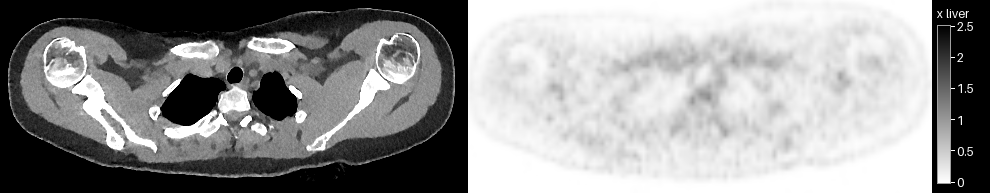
18F-FDG PET/CT, transverse slice; left: CT; right: PET, darker meaning more uptake.
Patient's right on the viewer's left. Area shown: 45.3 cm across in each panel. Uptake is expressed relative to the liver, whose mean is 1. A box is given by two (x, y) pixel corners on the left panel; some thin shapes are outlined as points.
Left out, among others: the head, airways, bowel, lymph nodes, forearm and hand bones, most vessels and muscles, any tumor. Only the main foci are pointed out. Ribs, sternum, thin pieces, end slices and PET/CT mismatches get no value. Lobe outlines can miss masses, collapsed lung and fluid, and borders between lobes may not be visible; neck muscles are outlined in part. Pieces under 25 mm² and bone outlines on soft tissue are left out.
Lower neck and top of the chest.
Left upper lobe (252, 71)-(298, 121): mean uptake 0.2 times the liver's. The right upper lobe is at (159, 74)-(224, 127), mean uptake 0.2 times the liver's. Left deep back muscles (238, 131)-(265, 151): mean uptake 0.3 times the liver's. The right deep back muscles are at (198, 131)-(228, 151), mean uptake 0.3 times the liver's. Left clavicle (248, 37)-(292, 53): mean uptake 0.5 times the liver's. The right clavicle is at (173, 42)-(217, 59), mean uptake 0.6 times the liver's. Left humerus (376, 33)-(419, 82): mean uptake 0.3 times the liver's. Right humerus (44, 37)-(86, 87): mean uptake 0.2 times the liver's. Left scapula outline (373, 68) (389, 80) (390, 87) (379, 90) (375, 98) (336, 131) (323, 148) (311, 150) (319, 137) (350, 115) (361, 99) (362, 85): mean uptake 0.5 times the liver's. Right scapula, outline (86, 74) (102, 88) (103, 99) (115, 116) (139, 139) (149, 140) (154, 150) (141, 145) (119, 150) (109, 144) (106, 128) (84, 110) (84, 97) (70, 90), mean uptake 0.5 times the liver's. The vertebrae (parts of two levels) are at (218, 89)-(249, 111) and (201, 112)-(226, 136) and (241, 116)-(252, 125) and (250, 123)-(266, 135), mean uptake 0.8 times the liver's. Right ribs at (163, 78)-(180, 96) and (149, 106)-(159, 119) and outline (214, 110) (217, 112) (216, 115) (196, 133) (182, 137) (171, 137) (164, 133) (167, 128) (193, 126). Left ribs at (289, 86)-(302, 97) and (297, 111)-(305, 122) and (268, 124)-(277, 130).